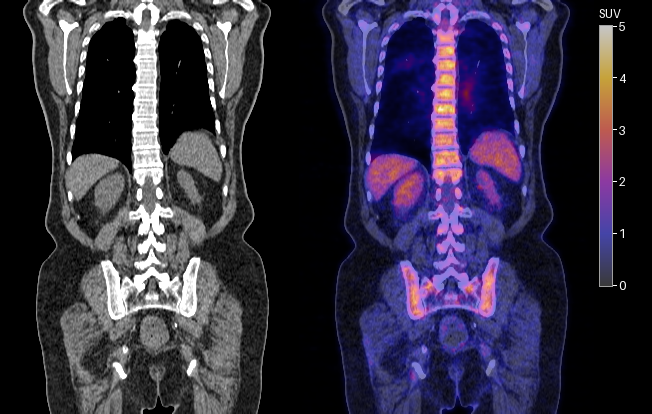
18F-FDG PET/CT, coronal reformat; left: CT; right: fused PET/CT.
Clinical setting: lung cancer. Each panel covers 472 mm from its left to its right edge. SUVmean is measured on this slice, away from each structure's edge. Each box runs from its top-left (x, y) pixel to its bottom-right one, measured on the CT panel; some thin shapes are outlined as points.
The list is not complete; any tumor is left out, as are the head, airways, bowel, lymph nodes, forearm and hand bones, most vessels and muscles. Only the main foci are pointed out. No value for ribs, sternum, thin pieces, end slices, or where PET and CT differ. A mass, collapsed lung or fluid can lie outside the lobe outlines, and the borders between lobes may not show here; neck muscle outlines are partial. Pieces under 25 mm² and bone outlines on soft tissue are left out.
The plane lies in the back part of the trunk.
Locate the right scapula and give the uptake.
Outline (60, 21) (76, 22) (76, 25) (67, 34) (65, 45) (65, 80) (70, 88) (70, 93) (67, 93) (63, 70) (64, 34) (60, 27) and (40, 0) to (61, 14); SUVmean 0.8.
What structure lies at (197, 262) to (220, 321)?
Left gluteus medius, SUVmean 0.6.
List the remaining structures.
Right deep back muscles: (116, 249) to (141, 265) and (125, 0) to (138, 6) and (127, 234) to (136, 243)
Left ilium: (179, 257) to (199, 316); SUVmean 2.6
Left ribs: (162, 11) to (190, 20) and (193, 22) to (202, 29) and (155, 30) to (157, 35) and (202, 34) to (207, 42) and (205, 49) to (210, 59) and (207, 64) to (212, 74) and (208, 79) to (213, 91) and (210, 97) to (215, 110) and (215, 120) to (218, 132) and (221, 146) to (225, 156) and (223, 185) to (226, 194)
Left upper lobe: outline (172, 21) (183, 22) (192, 28) (199, 37) (203, 55) (185, 38) (166, 31) (167, 24); SUVmean 0.6
Vertebrae (parts of 18 levels): (141, 0) to (151, 1) and (133, 4) to (145, 12) and (148, 4) to (159, 12) and (127, 11) to (141, 23) and (151, 13) to (157, 29) and (137, 30) to (155, 44) and (135, 45) to (155, 59) and (134, 60) to (155, 72) and (134, 73) to (156, 87) and (132, 86) to (155, 102) and (132, 103) to (156, 115) and (132, 118) to (157, 132) and (132, 133) to (159, 149) and (133, 150) to (161, 166) and (134, 169) to (161, 184) and (136, 187) to (141, 199) and (156, 187) to (161, 198) and outline (157, 202) (162, 208) (170, 208) (171, 216) (158, 214) (157, 229) (159, 233) (153, 229) (150, 220) (147, 231) (144, 233) (142, 217) (130, 218) (129, 214) (130, 212) (135, 212) (141, 204) (143, 211) (150, 219) and (138, 223) to (142, 233) and (160, 223) to (163, 233) and (142, 230) to (161, 252) and (137, 244) to (141, 252) and (162, 244) to (165, 250) and (140, 249) to (159, 267) and (134, 262) to (138, 267) and (138, 268) to (164, 280); SUVmean 3.1
Spleen: (170, 133) to (221, 181); SUVmean 2.4
Right gluteus maximus: (61, 303) to (101, 409); SUVmean 0.7
Right clavicle: (70, 0) to (84, 5)
Right kidney: (94, 172) to (123, 213); SUVmean 2.5
Right gluteus medius: (80, 266) to (106, 319); SUVmean 0.7
Right ilium: (101, 260) to (124, 319); SUVmean 2.5
Right ribs: (105, 11) to (127, 16) and (89, 24) to (98, 33) and (133, 30) to (136, 35) and (83, 37) to (88, 46) and (80, 52) to (84, 63) and (79, 66) to (84, 78) and (77, 82) to (82, 95) and (75, 101) to (79, 115) and (71, 126) to (74, 138) and (66, 152) to (70, 164) and (68, 191) to (70, 199)
Left scapula: outline (217, 21) (230, 22) (228, 33) (226, 34) (227, 66) (223, 96) (220, 96) (219, 92) (224, 83) (226, 72) (226, 39) (219, 29) and (233, 0) to (252, 10); SUVmean 0.9
Left deep back muscles: (160, 227) to (187, 263) and (154, 0) to (164, 6); SUVmean 0.8
Left ischium: (187, 360) to (195, 376)
Left clavicle: (213, 0) to (226, 3)
Right ischium: (113, 362) to (126, 377)
Right lower lobe: (71, 62) to (134, 169); SUVmean 0.5
Sacrum: (120, 275) to (179, 314); SUVmean 1.8
Right hip bone: (122, 347) to (126, 353)
Left gluteus maximus: (205, 294) to (240, 402); SUVmean 0.6
Left kidney: (176, 169) to (200, 201); SUVmean 1.9
Liver: (66, 154) to (117, 199); SUVmean 2.4
Left lower lobe: (158, 32) to (214, 153); SUVmean 0.8
Right upper lobe: (85, 19) to (134, 81); SUVmean 0.7